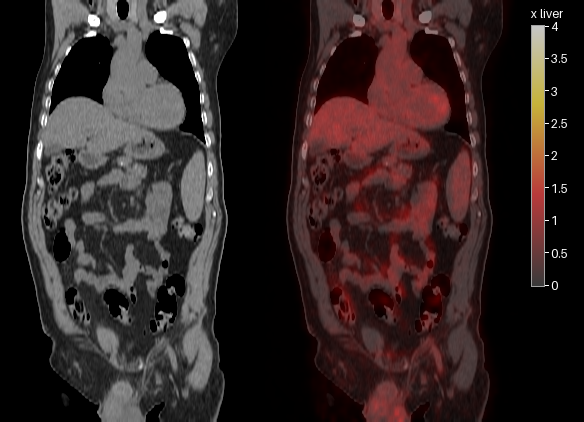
FDG PET/CT, coronal view; CT on the left, PET fused with CT on the right.
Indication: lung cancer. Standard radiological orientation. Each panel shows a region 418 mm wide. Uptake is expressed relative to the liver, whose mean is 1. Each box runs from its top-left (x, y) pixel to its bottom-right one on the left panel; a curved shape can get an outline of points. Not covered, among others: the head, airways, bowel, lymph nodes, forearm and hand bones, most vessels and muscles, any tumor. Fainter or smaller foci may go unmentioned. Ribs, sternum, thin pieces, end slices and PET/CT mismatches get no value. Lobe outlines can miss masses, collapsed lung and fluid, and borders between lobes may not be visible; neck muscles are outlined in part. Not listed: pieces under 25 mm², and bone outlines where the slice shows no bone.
The plane lies in the front part of the trunk.
Anatomy and uptake:
- Gallbladder: (45, 144) to (63, 155); mean uptake 0.4 times the liver's
- Liver: (44, 97) to (151, 152); here 0.9 times the whole liver's mean
- Left lower lobe: (194, 131) to (204, 140)
- Right middle lobe: (50, 78) to (106, 108); mean uptake 0.3 times the liver's
- Left upper lobe: (145, 31) to (202, 130); mean uptake 0.2 times the liver's
- Right upper lobe: (58, 34) to (111, 77); mean uptake 0.2 times the liver's
- Pancreas: outline (118, 156) (125, 156) (126, 159) (129, 159) (128, 165) (131, 169) (134, 169) (135, 166) (144, 166) (146, 177) (139, 177) (138, 174) (127, 171) (125, 165) (118, 165) (117, 162) (113, 165); mean uptake 0.5 times the liver's
- Spleen: (181, 147) to (204, 221); mean uptake 0.6 times the liver's
- Stomach: (124, 134) to (164, 158) and (78, 150) to (106, 168); mean uptake 0.6 times the liver's
- Left thyroid lobe: (128, 0) to (136, 21)
- Right thyroid lobe: (107, 0) to (118, 21)
- Myocardium: outline (149, 84) (173, 84) (173, 87) (177, 88) (183, 97) (185, 112) (182, 121) (176, 124) (175, 127) (169, 127) (168, 130) (156, 130) (155, 127) (146, 127) (140, 121) (137, 103) (143, 103) (148, 121) (155, 122) (156, 125) (167, 125) (168, 122) (174, 122) (180, 112) (177, 97) (171, 90) (165, 90) (164, 87) (163, 90) (156, 90) (155, 93) (146, 93) (146, 88) (149, 87); mean uptake 0.9 times the liver's
- Right atrium: (102, 78) to (128, 115); mean uptake 0.7 times the liver's
- Left ventricle: (139, 88) to (179, 124); mean uptake 0.9 times the liver's
- Right ventricle: (120, 103) to (141, 124); mean uptake 0.8 times the liver's
- Aorta: (111, 41) to (143, 93); mean uptake 0.7 times the liver's
- Left external iliac or femoral artery: (167, 347) to (176, 371)
- Main pulmonary artery: (137, 63) to (156, 83); mean uptake 0.7 times the liver's
- Left iliopsoas: (184, 325) to (199, 362)
- Left clavicle: (155, 13) to (165, 21)
- Right clavicle: (88, 16) to (98, 27)
- Right ribs: (85, 31) to (95, 37) and (66, 47) to (70, 55) and (55, 66) to (60, 74) and (49, 81) to (53, 90) and (46, 97) to (49, 105) and (42, 116) to (46, 124) and (37, 141) to (41, 158)
- Left ribs: (160, 28) to (171, 33) and (184, 38) to (188, 46) and (189, 53) to (195, 65) and (195, 72) to (199, 83) and (200, 94) to (203, 102) and (202, 113) to (206, 124) and (205, 134) to (210, 146) and (208, 163) to (212, 177) and (208, 191) to (212, 196)